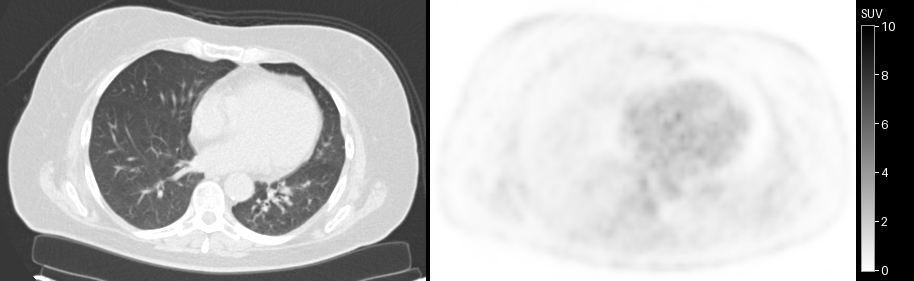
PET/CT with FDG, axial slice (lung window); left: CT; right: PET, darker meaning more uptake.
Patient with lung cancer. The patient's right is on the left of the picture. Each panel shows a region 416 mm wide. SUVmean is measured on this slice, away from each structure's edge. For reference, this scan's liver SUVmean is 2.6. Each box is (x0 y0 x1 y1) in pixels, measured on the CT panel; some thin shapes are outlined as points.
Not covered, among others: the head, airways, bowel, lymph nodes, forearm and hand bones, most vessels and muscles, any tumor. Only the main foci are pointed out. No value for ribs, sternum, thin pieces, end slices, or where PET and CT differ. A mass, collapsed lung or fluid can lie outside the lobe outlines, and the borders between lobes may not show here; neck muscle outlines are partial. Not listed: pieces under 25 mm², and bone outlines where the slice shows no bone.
The slice passes through the chest.
Left lower lobe (232 163 342 235): SUVmean about 0.8, well below the liver. The right lower lobe is at (89 102 203 229), SUVmean about 0.7, well below the liver. Right middle lobe, (98 49 237 136), SUVmean about 0.6, well below the liver. Left upper lobe, outline 261,63 294,63 324,86 339,113 345,153 342,167 326,162 297,168 311,156 320,135 323,124 320,108 300,76 269,72 261,67, SUVmean about 0.2, well below the liver. Myocardium outline 292,93 302,94 316,105 319,114 316,138 297,164 272,170 266,167 266,162 290,156 308,133 308,108 292,101 267,121 243,119: SUVmean about 1.6, below the liver. Left atrium, (201 136 265 170), SUVmean about 2.0, below the liver. Right atrium, (191 94 227 139), SUVmean about 1.9, below the liver. The left ventricle is at (238 102 308 161), SUVmean about 2.0, below the liver. Right ventricle, (220 77 294 118), SUVmean about 1.9, below the liver. Aorta, (224 173 253 201), SUVmean about 2.0, below the liver. Left deep back muscles, (211 234 245 252), SUVmean about 1.1. The right deep back muscles are at (171 231 202 249), SUVmean about 1.0. The left scapula is at (326 206 348 230). Right scapula: (66 183 86 214). The sternum is at (203 43 242 59). Vertebrae (parts of two levels), (178 182 239 239) and (201 237 208 252), SUVmean about 1.8. Right ribs: (97 68 120 95) and (81 122 90 145) and (86 168 103 207) and outline 190,209 192,213 177,231 170,235 137,235 143,231 160,230 170,226 181,220. The left ribs are at (332 93 345 116) and (346 136 353 158) and (328 177 345 210) and outline 236,224 261,236 288,238 280,242 255,241 244,238 235,227.